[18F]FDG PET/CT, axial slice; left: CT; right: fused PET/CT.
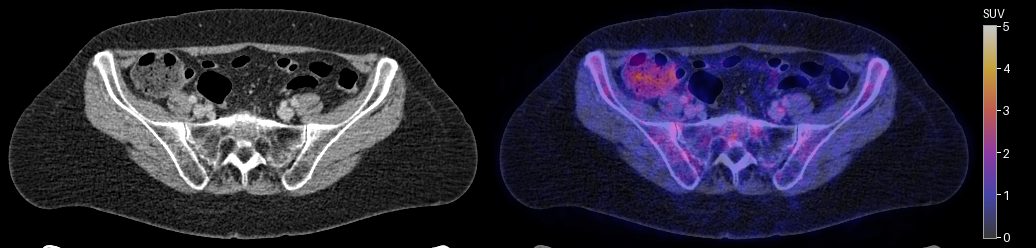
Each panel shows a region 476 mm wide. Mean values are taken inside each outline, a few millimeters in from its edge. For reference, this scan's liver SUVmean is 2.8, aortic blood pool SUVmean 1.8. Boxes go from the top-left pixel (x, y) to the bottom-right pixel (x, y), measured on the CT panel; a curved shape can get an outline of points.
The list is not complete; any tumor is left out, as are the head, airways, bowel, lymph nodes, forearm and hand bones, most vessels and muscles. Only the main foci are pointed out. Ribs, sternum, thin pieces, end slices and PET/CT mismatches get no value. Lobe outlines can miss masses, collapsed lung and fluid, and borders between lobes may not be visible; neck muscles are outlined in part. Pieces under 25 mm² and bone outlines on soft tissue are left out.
Pelvic level.
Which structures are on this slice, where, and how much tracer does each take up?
[{"structure": "left iliac artery", "location": "(290, 97) to (295, 106)"}, {"structure": "right iliac artery", "location": "(189, 94) to (195, 102)"}, {"structure": "left iliac vein", "location": "(278, 107) to (294, 119)"}, {"structure": "right iliac vein", "location": "(193, 103) to (206, 116)"}, {"structure": "left deep back muscles", "location": "(250, 170) to (279, 195)", "uptake": "SUVmean 0.7"}, {"structure": "right deep back muscles", "location": "(210, 168) to (237, 193)", "uptake": "SUVmean 0.6"}, {"structure": "left gluteus maximus", "location": "(309, 157) to (359, 189)", "uptake": "SUVmean 0.7"}, {"structure": "right gluteus maximus", "location": "outline (126, 150) (137, 151) (174, 171) (182, 180) (182, 189) (164, 183) (136, 164) (126, 155)", "uptake": "SUVmean 0.6"}, {"structure": "left gluteus medius", "location": "outline (397, 82) (402, 85) (403, 99) (396, 127) (369, 146) (323, 164) (327, 151) (350, 128) (383, 107)", "uptake": "SUVmean 0.8"}, {"structure": "right gluteus medius", "location": "outline (87, 83) (92, 83) (100, 91) (110, 107) (148, 133) (168, 154) (168, 161) (158, 161) (128, 142) (98, 129) (87, 118) (84, 109)", "uptake": "SUVmean 0.7"}, {"structure": "right gluteus minimus", "location": "(98, 74) to (114, 104)"}, {"structure": "left iliopsoas", "location": "outline (370, 74) (371, 87) (362, 106) (339, 121) (312, 121) (295, 109) (298, 96) (311, 93) (322, 103) (320, 112) (328, 113) (360, 93)", "uptake": "SUVmean 0.9"}, {"structure": "right iliopsoas", "location": "(119, 80) to (191, 119)", "uptake": "SUVmean 1.2"}, {"structure": "left ilium", "location": "outline (381, 57) (388, 57) (397, 65) (388, 92) (323, 151) (302, 186) (287, 189) (283, 176) (306, 144) (307, 125) (336, 125) (359, 110) (372, 89)", "uptake": "SUVmean 1.3"}, {"structure": "right ilium", "location": "outline (106, 50) (112, 53) (118, 86) (139, 113) (155, 122) (183, 123) (186, 144) (208, 177) (202, 189) (195, 189) (187, 183) (163, 143) (140, 119) (110, 96) (95, 64) (96, 54)", "uptake": "SUVmean 1.4"}, {"structure": "sacrum", "location": "(186, 114) to (305, 183)", "uptake": "SUVmean 1.2"}]